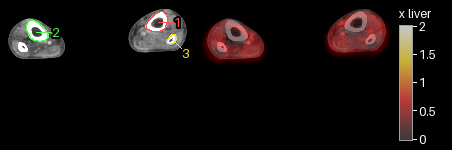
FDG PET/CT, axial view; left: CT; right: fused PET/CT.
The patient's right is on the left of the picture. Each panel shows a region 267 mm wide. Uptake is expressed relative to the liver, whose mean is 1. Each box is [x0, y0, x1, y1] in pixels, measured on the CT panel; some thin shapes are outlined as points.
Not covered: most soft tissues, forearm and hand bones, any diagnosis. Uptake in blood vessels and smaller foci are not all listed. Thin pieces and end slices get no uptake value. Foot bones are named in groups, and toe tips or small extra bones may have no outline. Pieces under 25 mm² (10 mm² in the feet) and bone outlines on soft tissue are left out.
Lower legs.
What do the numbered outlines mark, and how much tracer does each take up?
1: left tibia, mean uptake 0.2 times the liver's
2: right tibia, mean uptake 0.2 times the liver's
3: left fibula
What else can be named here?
Right fibula: [18, 42, 27, 51]